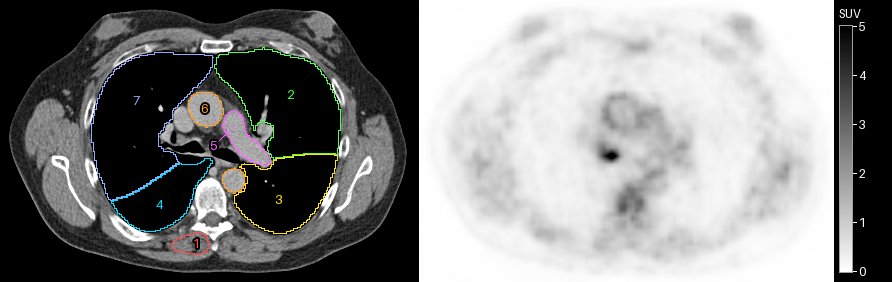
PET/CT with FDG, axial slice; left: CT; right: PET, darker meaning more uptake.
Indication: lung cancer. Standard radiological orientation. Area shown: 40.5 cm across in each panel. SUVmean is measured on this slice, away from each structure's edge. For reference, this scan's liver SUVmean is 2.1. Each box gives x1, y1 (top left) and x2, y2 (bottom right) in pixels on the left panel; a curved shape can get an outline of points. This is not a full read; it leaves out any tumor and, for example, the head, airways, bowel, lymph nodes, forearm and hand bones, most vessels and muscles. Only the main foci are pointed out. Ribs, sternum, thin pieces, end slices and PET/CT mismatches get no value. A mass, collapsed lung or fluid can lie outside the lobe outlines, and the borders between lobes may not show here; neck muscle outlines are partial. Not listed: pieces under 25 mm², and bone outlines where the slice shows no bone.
Chest.
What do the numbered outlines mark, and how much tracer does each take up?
1: right deep back muscles, SUVmean 1.1
2: left upper lobe, SUVmean 0.3, well below the liver
3: left lower lobe, SUVmean 0.3, well below the liver
4: right lower lobe, SUVmean 0.4, well below the liver
5: pulmonary artery, SUVmean 1.5, below the liver
6: aorta, SUVmean 1.5, below the liver
7: right upper lobe, SUVmean 0.3, well below the liver
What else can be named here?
Left deep back muscles: x1=221 y1=232 x2=257 y2=254; SUVmean 0.9
Left scapula: outline 367,157 371,159 372,163 370,171 355,181 349,202 340,211 335,212 335,209 345,201 353,180
Right scapula: outline 53,156 63,156 67,159 70,184 82,204 92,211 93,217 83,209 73,195 65,172 53,164
Sternum: x1=201 y1=39 x2=232 y2=51
Vertebrae (parts of two levels): x1=190 y1=180 x2=232 y2=239 and x1=211 y1=243 x2=217 y2=250; SUVmean 2.6
Right ribs: x1=114 y1=47 x2=144 y2=67 and x1=84 y1=100 x2=95 y2=128 and x1=85 y1=160 x2=96 y2=187 and outline 114,215 131,228 152,237 136,240 125,236 114,225 111,219
Left ribs: x1=289 y1=47 x2=309 y2=57 and x1=331 y1=80 x2=344 y2=105 and x1=339 y1=137 x2=347 y2=156 and x1=319 y1=183 x2=337 y2=217
Focal uptake in the right lung field, in or next to the right lower lobe, at x1=182 y1=148 x2=199 y2=161: peak above SUV 5, the top of the scale.